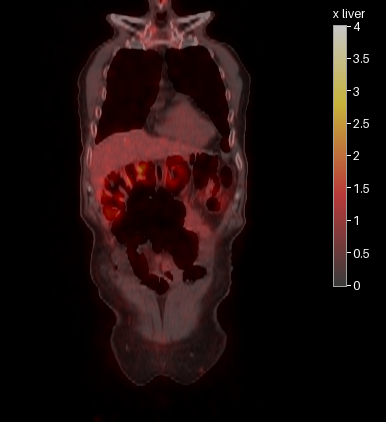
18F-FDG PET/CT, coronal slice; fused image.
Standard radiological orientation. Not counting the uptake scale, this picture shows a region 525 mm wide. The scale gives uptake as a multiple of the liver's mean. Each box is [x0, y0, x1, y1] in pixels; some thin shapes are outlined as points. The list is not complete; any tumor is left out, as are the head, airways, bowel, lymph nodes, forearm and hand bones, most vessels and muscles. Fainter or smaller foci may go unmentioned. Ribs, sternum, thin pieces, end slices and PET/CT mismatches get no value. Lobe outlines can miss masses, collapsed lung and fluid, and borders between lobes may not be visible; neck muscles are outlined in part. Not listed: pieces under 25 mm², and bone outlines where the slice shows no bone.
The plane lies in the front part of the trunk.
Liver outline 135,128 145,131 147,138 165,138 166,141 177,141 178,144 183,144 184,147 192,147 192,152 189,152 188,155 163,155 162,158 134,158 129,165 120,165 119,168 114,168 113,171 108,172 106,177 103,178 99,199 97,199 91,180 95,147 98,147 105,138 111,138 112,134 126,134 127,131 134,131: here 0.9 times the whole liver's mean. Right middle lobe, [97, 97, 151, 140], mean uptake 0.2 times the liver's. Left upper lobe [166, 47, 228, 149]: mean uptake 0.2 times the liver's. Right upper lobe [107, 50, 160, 102]: mean uptake 0.2 times the liver's. Stomach [183, 153, 216, 171]: mean uptake 0.4 times the liver's. The myocardium is at [203, 122, 215, 137]. Right ventricle [157, 97, 207, 143]: mean uptake 0.6 times the liver's. The left clavicle is at [171, 13, 208, 37], mean uptake 0.4 times the liver's. Right clavicle, [111, 16, 149, 37], mean uptake 0.3 times the liver's. Sternum at [142, 31, 181, 49]. Right ribs at [104, 69, 107, 77] and [102, 88, 106, 99] and [96, 109, 100, 118] and [91, 122, 96, 137] and [86, 147, 91, 165]. The left ribs are at [209, 50, 213, 55] and [219, 69, 223, 77] and [225, 91, 229, 99] and [228, 109, 233, 121] and [229, 131, 233, 146] and [236, 153, 241, 168].